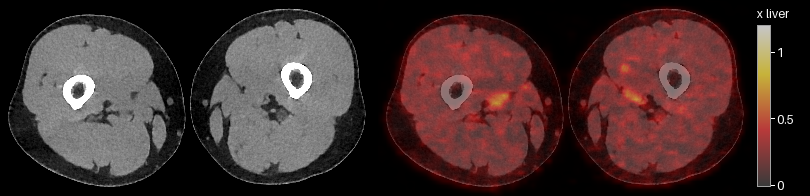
[18F]FDG PET/CT, axial view; left: CT; right: fused PET/CT.
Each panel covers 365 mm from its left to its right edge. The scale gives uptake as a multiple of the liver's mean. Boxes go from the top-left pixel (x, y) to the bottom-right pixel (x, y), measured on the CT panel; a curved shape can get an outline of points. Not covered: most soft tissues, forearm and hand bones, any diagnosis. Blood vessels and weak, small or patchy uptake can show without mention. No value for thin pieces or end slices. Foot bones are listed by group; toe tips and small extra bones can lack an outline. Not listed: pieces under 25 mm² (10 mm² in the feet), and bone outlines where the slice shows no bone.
Thigh level.
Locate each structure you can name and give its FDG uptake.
The left femur is at (281, 60) to (313, 98), mean uptake 0.1 times the liver's. Right femur, (62, 73) to (95, 108), mean uptake 0.1 times the liver's.